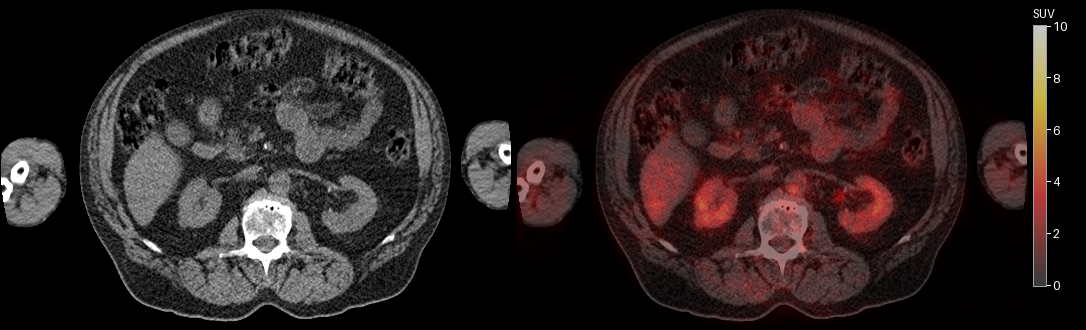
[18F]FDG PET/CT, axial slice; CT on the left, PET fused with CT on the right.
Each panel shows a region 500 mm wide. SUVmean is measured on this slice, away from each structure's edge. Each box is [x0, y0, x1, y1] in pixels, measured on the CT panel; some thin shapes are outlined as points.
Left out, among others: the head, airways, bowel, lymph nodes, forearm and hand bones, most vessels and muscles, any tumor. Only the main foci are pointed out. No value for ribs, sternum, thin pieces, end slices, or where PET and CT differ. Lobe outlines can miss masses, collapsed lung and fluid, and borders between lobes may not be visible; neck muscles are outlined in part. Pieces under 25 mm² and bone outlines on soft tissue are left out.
The slice passes through the abdomen.
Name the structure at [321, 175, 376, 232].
Left kidney, SUVmean about 3.0.
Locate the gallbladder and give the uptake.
At [166, 121, 188, 146]; SUVmean about 0.8.
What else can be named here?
Pancreas: [226, 128, 253, 160]; SUVmean about 1.2
Stomach: [201, 104, 216, 118]
Vertebra: [229, 201, 291, 274]; SUVmean about 1.5
Left deep back muscles: [272, 258, 348, 300]; SUVmean about 0.8
Right rib: [143, 239, 159, 251]
Right kidney: [178, 178, 220, 226]; SUVmean about 3.3
Left rib: [383, 235, 393, 243]
Liver: [123, 136, 180, 224]; SUVmean about 2.0
Left psoas: [297, 216, 314, 246]; SUVmean about 0.7
Aorta: [268, 170, 290, 194]; SUVmean about 2.2
Inferior vena cava: [243, 165, 259, 175]
Right deep back muscles: [183, 261, 262, 301]; SUVmean about 1.1
Right psoas: [220, 219, 236, 244]; SUVmean about 1.1
Increased uptake in or close to the left kidney lies at [358, 198, 365, 214]; peak SUV 4.5 in this picture. On PET there is increased uptake at [183, 200, 189, 209], [188, 214, 193, 220] and [200, 207, 210, 217], in or next to the right kidney (brightest of these: peak SUV 4.9 in this picture).